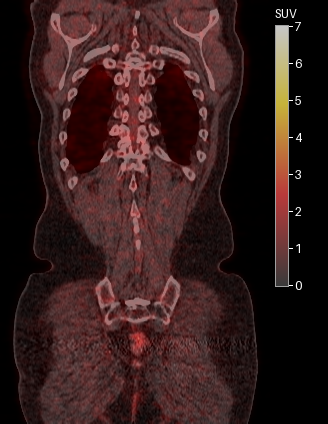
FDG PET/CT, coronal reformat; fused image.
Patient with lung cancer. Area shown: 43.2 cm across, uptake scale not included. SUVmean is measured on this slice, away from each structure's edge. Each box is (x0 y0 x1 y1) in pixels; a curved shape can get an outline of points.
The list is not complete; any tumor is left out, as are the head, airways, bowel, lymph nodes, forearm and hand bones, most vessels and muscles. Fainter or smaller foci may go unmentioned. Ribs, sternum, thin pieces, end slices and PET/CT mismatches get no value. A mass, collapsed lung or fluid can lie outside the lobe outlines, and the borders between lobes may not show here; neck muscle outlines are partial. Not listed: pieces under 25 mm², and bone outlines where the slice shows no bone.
The plane lies in the back part of the trunk.
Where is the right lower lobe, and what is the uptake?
At (66 66 112 170); SUVmean about 0.8.
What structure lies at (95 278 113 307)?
Right ilium, SUVmean about 1.0.
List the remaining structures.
Sacrum: (104 296 168 324); SUVmean about 0.8
Right scapula: outline 52,13 56,13 56,14 58,15 58,20 59,21 59,29 61,30 62,33 64,34 65,36 69,36 70,38 75,39 76,38 81,38 82,36 86,36 88,32 89,32 90,30 92,29 92,26 93,28 91,33 90,33 89,35 88,35 87,37 84,39 84,40 82,40 81,42 78,42 77,44 75,44 74,46 72,47 70,51 70,55 69,56 69,61 67,64 67,67 66,68 66,70 64,73 64,78 63,79 63,83 61,86 61,89 59,89 59,83 60,82 60,79 65,69 67,67 67,62 68,61 68,47 67,46 67,43 65,42 62,36 61,35 59,35 59,34 57,33 57,32 55,31 54,29 53,29 51,25 51,15; SUVmean about 1.1
Right deep back muscles: (76 163 133 299) and (108 17 131 55); SUVmean about 0.7
Left lower lobe: (155 66 198 162); SUVmean about 0.6
Vertebrae (parts of 14 levels): (134 11 138 18) and (133 26 135 35) and (132 39 138 50) and (112 45 118 53) and (148 45 157 55) and (125 51 145 61) and (115 62 150 74) and (123 73 129 85) and (138 73 145 85) and (123 94 128 104) and (138 96 143 106) and (122 111 127 121) and (138 111 144 121) and (118 124 130 145) and (137 124 147 142) and (115 144 151 170) and (118 163 122 177) and (142 165 146 175) and (129 174 135 190) and (130 199 139 217) and (133 218 138 232) and (136 240 139 249); SUVmean about 1.2
Left scapula: outline 211,9 216,9 217,18 216,22 211,26 210,29 205,32 201,39 201,55 206,67 210,71 213,81 213,89 211,89 210,87 208,75 200,53 199,43 194,38 189,37 188,35 183,33 174,22 176,21 176,23 183,30 191,32 192,34 196,34 197,32 200,32 209,22; SUVmean about 1.1
Right gluteus maximus: (44 278 121 423); SUVmean about 0.7
Right ribs: outline 106,45 108,47 108,50 106,52 97,53 93,57 90,57 89,59 84,61 84,58 87,53 95,51 96,49 102,49 and (103 58 115 68) and (73 69 86 82) and (114 73 122 83) and (68 88 76 100) and (116 90 122 100) and (114 107 121 117) and (63 109 69 121) and (110 124 118 136) and (59 131 66 143) and (101 152 110 160) and (60 158 67 170) and (68 176 76 187)
Left ribs: (159 47 188 63) and (152 60 162 68) and (184 71 198 82) and (146 75 153 83) and (193 90 202 100) and (144 90 150 102) and (199 107 205 119) and (144 107 150 117) and (148 124 157 134) and (199 129 206 140) and (155 146 169 160) and (197 150 204 160) and (183 167 194 179)
Left gluteus maximus: (147 280 224 423); SUVmean about 0.7
Left ilium: (161 276 179 310); SUVmean about 0.9
Left deep back muscles: (137 159 187 297) and (138 15 159 50); SUVmean about 0.7